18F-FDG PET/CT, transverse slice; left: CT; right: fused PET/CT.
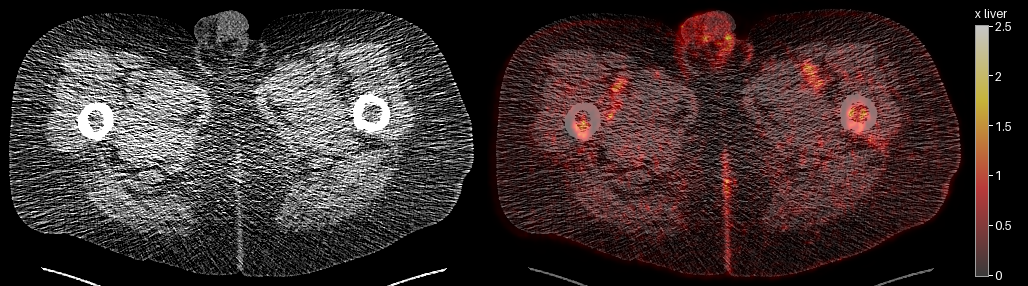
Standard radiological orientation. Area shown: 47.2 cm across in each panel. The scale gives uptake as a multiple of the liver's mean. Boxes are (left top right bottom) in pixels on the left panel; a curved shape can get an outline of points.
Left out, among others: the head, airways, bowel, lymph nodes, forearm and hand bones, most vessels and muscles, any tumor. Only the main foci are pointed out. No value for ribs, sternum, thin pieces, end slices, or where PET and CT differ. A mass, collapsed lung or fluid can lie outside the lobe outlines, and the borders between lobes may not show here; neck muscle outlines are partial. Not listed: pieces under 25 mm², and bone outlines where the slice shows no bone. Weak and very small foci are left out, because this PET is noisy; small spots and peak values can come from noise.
Upper thighs.
[{"structure": "left gluteus maximus", "location": "(280 151 390 230)", "uptake": "mean uptake 0.3 times the liver's"}, {"structure": "right gluteus maximus", "location": "(85 166 189 232)", "uptake": "mean uptake 0.3 times the liver's"}, {"structure": "left femur", "location": "(353 94 390 132)", "uptake": "mean uptake 0.7 times the liver's"}, {"structure": "right femur", "location": "(77 102 113 140)", "uptake": "mean uptake 0.6 times the liver's"}]